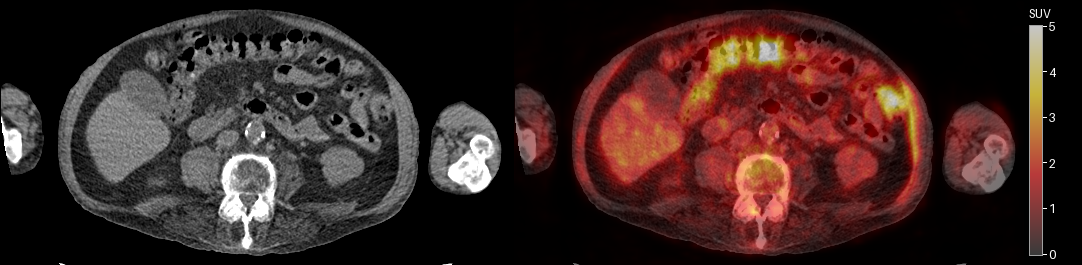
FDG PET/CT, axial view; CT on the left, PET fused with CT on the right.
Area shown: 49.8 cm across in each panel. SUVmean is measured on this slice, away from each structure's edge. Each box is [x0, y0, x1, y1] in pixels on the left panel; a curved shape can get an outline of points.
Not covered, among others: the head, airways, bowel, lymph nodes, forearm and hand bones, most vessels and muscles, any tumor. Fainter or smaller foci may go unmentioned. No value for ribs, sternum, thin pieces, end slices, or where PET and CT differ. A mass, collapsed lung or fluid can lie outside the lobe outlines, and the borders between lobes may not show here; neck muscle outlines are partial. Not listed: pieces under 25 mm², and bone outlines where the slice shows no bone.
The slice passes through the abdomen.
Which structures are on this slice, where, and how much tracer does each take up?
Outlined structures:
Gallbladder: [121, 71, 166, 115]; SUVmean 1.1, below the liver
Left kidney: [320, 148, 364, 184]; SUVmean 1.6, below the liver
Right kidney: [151, 180, 162, 184]
Liver: [86, 89, 168, 181]; SUVmean 2.1
Pancreas: [217, 108, 234, 121]
Aorta: [244, 120, 265, 142]; SUVmean 2.0, similar to the liver
Inferior vena cava: [217, 129, 239, 145]; SUVmean 1.7, below the liver
Left deep back muscles: [254, 216, 313, 249]; SUVmean 0.7
Right deep back muscles: [166, 213, 239, 250]; SUVmean 0.7
Left psoas: [280, 154, 300, 195]; SUVmean 1.0
Right psoas: [181, 146, 219, 190]; SUVmean 1.4
Right humerus: [2, 121, 21, 161]; SUVmean 0.7
Vertebrae (parts of two levels): [218, 154, 283, 219] and outline 234,208 239,208 246,216 262,210 265,216 262,221 254,216 248,220 247,232 251,242 247,247 243,245 246,235 243,216 233,221 226,218 229,211; SUVmean 2.4
There is increased uptake outside the named organs at [244, 41, 265, 62], [367, 90, 388, 107] and [213, 42, 222, 64] (highest among them: peak above SUV 5, the top of the scale).